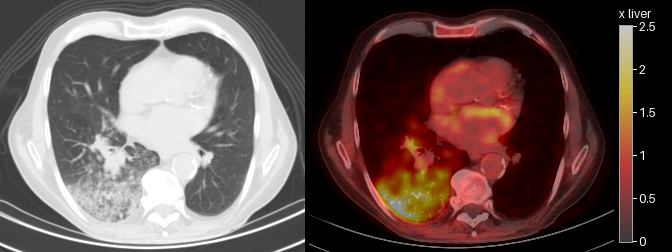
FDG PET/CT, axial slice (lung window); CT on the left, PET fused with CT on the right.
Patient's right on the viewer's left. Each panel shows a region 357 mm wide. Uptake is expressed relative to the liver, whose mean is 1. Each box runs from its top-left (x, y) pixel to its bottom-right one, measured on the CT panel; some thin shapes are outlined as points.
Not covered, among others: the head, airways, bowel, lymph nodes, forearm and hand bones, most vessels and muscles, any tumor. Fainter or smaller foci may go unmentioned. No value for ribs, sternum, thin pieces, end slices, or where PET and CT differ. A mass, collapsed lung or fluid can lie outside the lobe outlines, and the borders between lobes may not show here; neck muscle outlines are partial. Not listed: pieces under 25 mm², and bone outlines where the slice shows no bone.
The slice passes through the chest.
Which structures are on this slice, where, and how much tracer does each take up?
| Structure | Location | Uptake |
|---|---|---|
| left lower lobe | (185, 148) to (252, 215) | mean uptake 0.2 times the liver's |
| right lower lobe | (49, 112) to (96, 176) and (154, 155) to (160, 165) | mean uptake 0.3 times the liver's |
| right middle lobe | (47, 36) to (144, 126) | mean uptake 0.2 times the liver's |
| left upper lobe | (163, 32) to (254, 155) | mean uptake 0.2 times the liver's |
| right upper lobe | (100, 37) to (158, 58) | - |
| left atrium | (139, 110) to (194, 147) | mean uptake 0.8 times the liver's |
| right atrium | (123, 79) to (133, 99) and (134, 61) to (154, 71) | - |
| aorta | (134, 69) to (162, 101) and (171, 153) to (196, 178) | mean uptake 0.7 times the liver's |
| junction of the right ventricular outflow tract and the main pulmonary artery | (170, 58) to (202, 90) | mean uptake 0.7 times the liver's |
| left deep back muscles | (170, 222) to (201, 236) | mean uptake 0.5 times the liver's |
| right deep back muscles | (125, 224) to (159, 238) | mean uptake 0.6 times the liver's |
| left scapula | (263, 146) to (278, 174) | - |
| right scapula | (28, 142) to (41, 168) | - |
| sternum | (123, 22) to (167, 37) | - |
| vertebrae (parts of two levels) | (153, 171) to (182, 194) and (144, 176) to (176, 206) and (148, 216) to (178, 226) | - |
| right ribs | (44, 70) to (49, 95) and (46, 122) to (49, 147) and outline (56, 173) (70, 198) (85, 219) (76, 213) (65, 198) (57, 182) and (142, 198) to (148, 212) | - |
| left ribs | (218, 30) to (235, 46) and (251, 69) to (258, 91) and (254, 115) to (258, 137) and (240, 160) to (254, 202) and (178, 201) to (183, 211) | - |
An area of increased uptake lies in the chest, right of the midline, next to a right rib, covering (67, 169) to (139, 222); peak over 2.5 x liver, where the scale ends. Focal uptake in the chest, right of the midline, at (98, 139) to (107, 149): peak uptake 1.7 times the liver's mean.